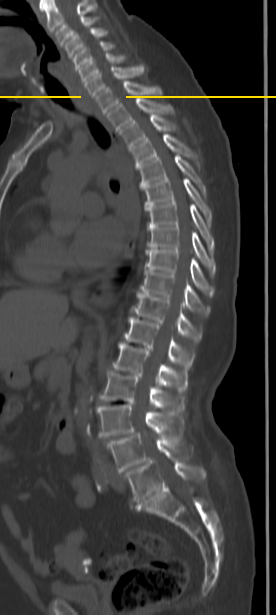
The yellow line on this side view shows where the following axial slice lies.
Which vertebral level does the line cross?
Level: T1.
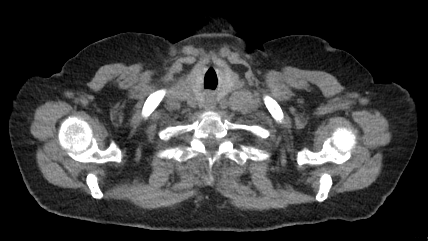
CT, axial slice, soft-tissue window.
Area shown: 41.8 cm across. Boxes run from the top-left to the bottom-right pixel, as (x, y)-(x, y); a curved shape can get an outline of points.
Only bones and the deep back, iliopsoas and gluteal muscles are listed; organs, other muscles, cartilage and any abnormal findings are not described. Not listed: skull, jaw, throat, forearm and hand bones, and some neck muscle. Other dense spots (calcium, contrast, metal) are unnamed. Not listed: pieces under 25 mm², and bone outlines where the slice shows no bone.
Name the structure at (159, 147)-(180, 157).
Right 2nd rib.
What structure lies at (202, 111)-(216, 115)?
Part of C7.
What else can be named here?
Left deep back muscles: (216, 160)-(242, 187)
Right humerus: (58, 116)-(94, 157)
Part of T2: (222, 143)-(245, 163) and (177, 148)-(193, 160)
T1 vertebra: (190, 118)-(226, 151) and (218, 146)-(226, 153)
Left scapula: outline (327, 140) (349, 156) (341, 163) (325, 166) (331, 186) (325, 198) (318, 200) (323, 168) (300, 163) (297, 158) (305, 148) (318, 152)
Right 1st rib: (159, 123)-(194, 139)
Left clavicle: (265, 97)-(282, 122)
Left 2nd rib: (241, 146)-(268, 159)
Left humerus: (328, 126)-(356, 154)
Left 1st rib: (247, 126)-(269, 137) and (229, 123)-(237, 127)
Right scapula: (74, 141)-(120, 164) and (86, 174)-(101, 197)
Right deep back muscles: (177, 156)-(204, 185)
Right clavicle: (142, 91)-(164, 118)